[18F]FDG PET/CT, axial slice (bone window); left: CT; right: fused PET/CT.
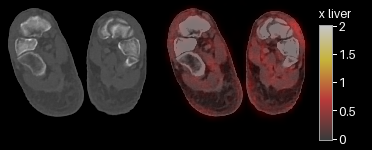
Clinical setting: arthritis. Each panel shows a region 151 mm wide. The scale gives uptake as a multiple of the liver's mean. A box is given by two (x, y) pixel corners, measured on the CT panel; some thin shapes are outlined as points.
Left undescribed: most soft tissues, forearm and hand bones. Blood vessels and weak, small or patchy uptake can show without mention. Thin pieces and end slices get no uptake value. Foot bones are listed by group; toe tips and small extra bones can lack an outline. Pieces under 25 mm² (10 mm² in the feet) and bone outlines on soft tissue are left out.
Ankle or foot level.
[{"structure": "left tarsal bones", "location": "(98, 17)-(140, 66)", "uptake": "mean uptake 0.1 times the liver's"}, {"structure": "right tarsal bones", "location": "(14, 15)-(51, 74)", "uptake": "mean uptake 0.1 times the liver's"}]